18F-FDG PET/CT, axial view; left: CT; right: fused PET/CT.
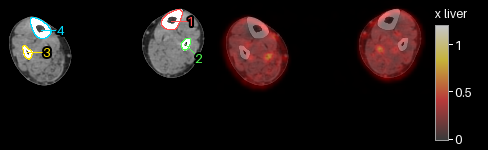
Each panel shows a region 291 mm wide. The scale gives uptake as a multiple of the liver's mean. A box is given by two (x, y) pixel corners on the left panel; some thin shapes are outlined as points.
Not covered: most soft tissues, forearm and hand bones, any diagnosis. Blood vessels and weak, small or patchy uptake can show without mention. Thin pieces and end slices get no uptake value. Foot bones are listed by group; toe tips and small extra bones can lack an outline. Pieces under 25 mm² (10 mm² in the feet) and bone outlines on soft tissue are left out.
The slice passes through the lower legs.
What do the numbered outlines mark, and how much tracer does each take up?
1: left tibia, mean uptake 0.1 times the liver's
2: left fibula
3: right fibula
4: right tibia, mean uptake 0.1 times the liver's